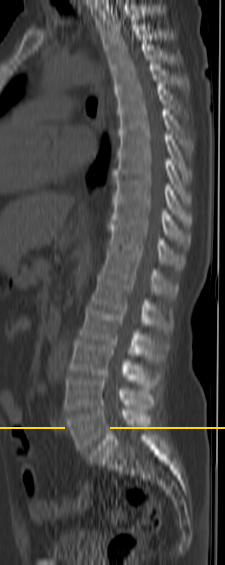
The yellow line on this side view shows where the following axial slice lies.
Level: L5.
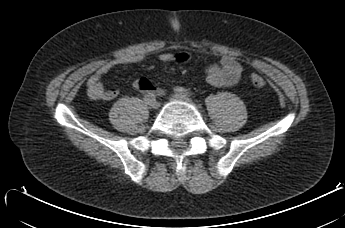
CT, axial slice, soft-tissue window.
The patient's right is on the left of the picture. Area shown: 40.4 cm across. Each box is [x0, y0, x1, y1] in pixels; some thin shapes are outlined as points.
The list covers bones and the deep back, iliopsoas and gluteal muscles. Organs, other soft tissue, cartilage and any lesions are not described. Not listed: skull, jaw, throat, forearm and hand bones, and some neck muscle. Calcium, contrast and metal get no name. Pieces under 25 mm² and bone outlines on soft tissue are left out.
The L5 vertebra is at [152, 102, 209, 135] and [156, 144, 171, 155] and [186, 144, 201, 154] and [178, 157, 181, 168]. The left iliac bone is at outline 290,114 293,114 293,119 286,130 249,147 237,158 226,175 219,172 217,164 229,152 233,141 254,138. Right iliac bone at outline 59,104 64,105 81,125 98,136 114,141 123,140 130,154 143,165 140,180 136,182 131,178 120,157 112,149 87,134 60,123 55,117. Sacrum at [130, 137, 162, 150] and [210, 136, 225, 148] and [192, 138, 205, 148]. Left paraspinal muscles at [186, 158, 217, 192]. Right paraspinal muscles at [145, 157, 175, 190]. Left gluteus medius at [239, 137, 284, 164]. Right gluteus medius at outline 65,129 74,130 109,149 119,159 120,166 109,165 84,151 66,137. Left psoas muscle at [206, 94, 244, 130]. The right psoas muscle is at [110, 98, 147, 132]. The right iliacus muscle is at outline 82,120 108,131 115,135 116,138 105,137 93,132 84,125.